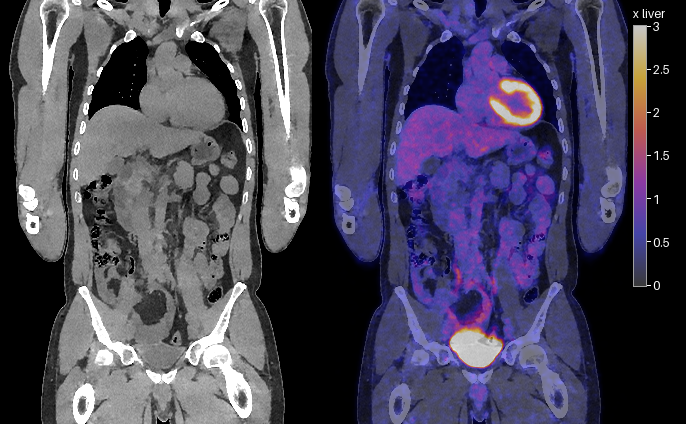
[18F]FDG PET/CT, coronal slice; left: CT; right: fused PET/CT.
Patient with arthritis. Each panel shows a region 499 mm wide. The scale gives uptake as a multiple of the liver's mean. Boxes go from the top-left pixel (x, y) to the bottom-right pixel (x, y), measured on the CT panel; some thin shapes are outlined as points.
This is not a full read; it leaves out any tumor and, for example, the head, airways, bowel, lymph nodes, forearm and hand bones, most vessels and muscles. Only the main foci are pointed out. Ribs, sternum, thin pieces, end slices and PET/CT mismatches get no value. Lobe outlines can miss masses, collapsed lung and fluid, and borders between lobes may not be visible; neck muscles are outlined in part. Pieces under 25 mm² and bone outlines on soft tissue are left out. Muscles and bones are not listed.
The plane lies in the middle of the trunk.
Outlined structures:
Bladder: (135, 341) to (183, 367); peak above the display maximum of 3 x liver
Gallbladder: (105, 156) to (122, 173); about 0.3 x liver
Liver: (79, 105) to (202, 184); mean uptake on this slice 1.0 times the whole liver's mean
Lower lobe of the right lung: (88, 103) to (104, 117)
Middle lobe of the right lung: (91, 76) to (145, 108); about 0.2 x liver
Upper lobe of the left lung: outline (191, 41) (209, 43) (228, 68) (228, 72) (235, 83) (235, 94) (239, 103) (238, 117) (242, 121) (242, 127) (235, 120) (229, 118) (229, 105) (222, 91) (212, 82) (210, 76) (191, 59) (186, 49) (186, 44); about 0.2 x liver
Upper lobe of the right lung: (100, 36) to (146, 77); about 0.2 x liver
Pancreas: (175, 160) to (193, 188) and (127, 165) to (150, 195); about 0.6 x liver
Stomach with its contents: (191, 133) to (220, 164); about 0.6 x liver
Left lobe of the thyroid: (168, 0) to (179, 15)
Right lobe of the thyroid: (147, 0) to (158, 15); about 0.6 x liver
Heart muscle: outline (186, 76) (199, 76) (211, 81) (220, 94) (223, 114) (217, 123) (211, 127) (190, 127) (180, 123) (176, 118) (172, 99) (176, 101) (185, 117) (195, 123) (205, 124) (218, 114) (218, 101) (209, 86) (203, 82) (186, 83) (183, 80); about 2.0 x liver
Right atrium: (140, 78) to (171, 120); about 0.8 x liver
Left ventricle: (172, 80) to (217, 123); about 1.9 x liver
Right ventricle: (168, 106) to (179, 123)
Aorta: (155, 41) to (181, 89) and (154, 185) to (167, 252); about 0.8 x liver
Left iliac artery: outline (163, 261) (170, 269) (170, 273) (175, 283) (173, 287) (171, 285) (171, 281) (166, 277) (166, 274) (164, 272) (162, 265) and (185, 314) to (189, 323)
Right iliac artery: (146, 268) to (156, 287) and (127, 319) to (131, 328)
Left iliac vein: (154, 260) to (166, 282)
Left external iliac vein: (188, 324) to (194, 337)
Right common iliac vein: (143, 263) to (151, 274)
Right external iliac vein: (126, 326) to (133, 339)
IVC: (133, 191) to (151, 249); about 0.8 x liver
Portal or splenic vein: (140, 145) to (145, 149)
Pulmonary artery: (173, 55) to (189, 70); about 0.9 x liver
On PET there is increased uptake at (133, 328) to (185, 367), in or next to the bladder (peak above the display maximum of 3 x liver). The bladder's uptake reaches beyond its CT outline.